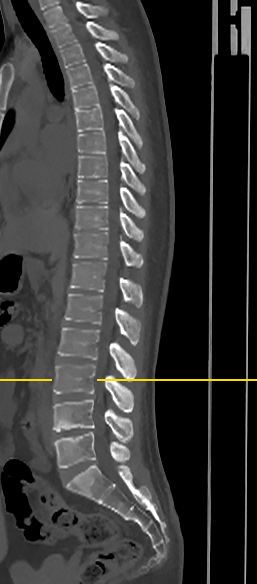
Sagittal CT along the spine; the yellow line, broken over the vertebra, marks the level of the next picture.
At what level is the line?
The slice is at L3.
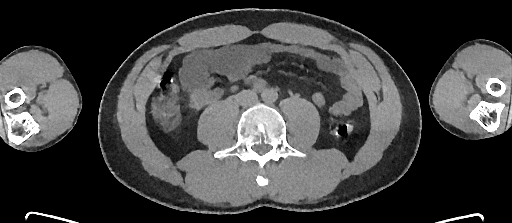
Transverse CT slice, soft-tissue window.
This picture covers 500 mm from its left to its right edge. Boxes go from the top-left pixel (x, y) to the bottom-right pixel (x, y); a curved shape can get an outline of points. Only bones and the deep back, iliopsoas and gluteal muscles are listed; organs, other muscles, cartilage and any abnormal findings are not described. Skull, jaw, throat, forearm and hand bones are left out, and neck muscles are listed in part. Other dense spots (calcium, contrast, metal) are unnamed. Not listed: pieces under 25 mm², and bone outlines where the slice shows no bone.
L3 vertebra at (215, 105) to (294, 167). Left deep back muscles at (269, 159) to (336, 199). Right deep back muscles: (189, 160) to (257, 202). Left psoas: (283, 98) to (317, 147). The right psoas is at (198, 102) to (237, 145).